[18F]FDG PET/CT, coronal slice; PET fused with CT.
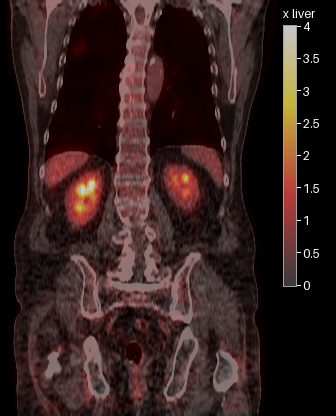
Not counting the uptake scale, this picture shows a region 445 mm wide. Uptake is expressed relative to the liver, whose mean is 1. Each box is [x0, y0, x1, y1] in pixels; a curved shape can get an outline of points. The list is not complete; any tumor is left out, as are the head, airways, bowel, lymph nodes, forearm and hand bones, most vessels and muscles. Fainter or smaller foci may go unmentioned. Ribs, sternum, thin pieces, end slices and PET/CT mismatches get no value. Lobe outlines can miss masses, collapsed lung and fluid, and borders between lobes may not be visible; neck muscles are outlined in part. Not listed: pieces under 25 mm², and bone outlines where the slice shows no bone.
The plane lies in the back part of the trunk.
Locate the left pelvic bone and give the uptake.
At [163, 328, 197, 399]; about 0.2 x liver.
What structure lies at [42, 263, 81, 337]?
Right gluteus medius, about 0.2 x liver.
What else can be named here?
Left ribs: [193, 9, 202, 18] and [155, 13, 160, 18] and [205, 28, 210, 37] and [208, 47, 214, 55] and [211, 66, 217, 74] and [211, 84, 216, 96] and [215, 109, 219, 118] and [222, 138, 225, 149] and [224, 175, 228, 187] and [219, 206, 224, 215]
Left scapula: outline 206,0 239,0 239,2 231,3 229,19 229,37 232,44 236,72 233,102 230,102 228,96 231,74 228,25 220,9 213,2 206,2; about 0.3 x liver
Left gluteus medius: [192, 263, 239, 349]; about 0.2 x liver
Upper lobe of the left lung: [154, 6, 206, 58]; about 0.2 x liver
Lower lobe of the left lung: [150, 50, 221, 155]; about 0.2 x liver
Right psoas muscle: [98, 191, 114, 237]; about 0.3 x liver
Right iliac bone: [71, 256, 98, 318]; about 0.4 x liver
Right scapula: outline 46,0 63,0 63,2 59,2 52,9 47,19 46,58 42,69 44,93 43,96 40,96 39,81 44,58 47,18; about 0.4 x liver
Right kidney: [65, 172, 100, 227]; about 2.1 x liver
Spleen: [182, 147, 221, 187]; about 0.7 x liver
Right ribs: [79, 0, 85, 8] and [124, 13, 127, 18] and [69, 19, 74, 24] and [64, 38, 68, 46] and [59, 56, 65, 65] and [57, 78, 61, 90] and [51, 100, 55, 112] and [44, 131, 47, 143] and [40, 166, 43, 177] and [45, 206, 49, 215]
Right pelvic bone: [83, 338, 109, 399]; about 0.2 x liver
Aorta: [147, 56, 163, 102]; about 0.5 x liver
Left femur: [214, 350, 237, 393]; about 0.1 x liver
Left kidney: [163, 166, 199, 209]; about 1.4 x liver
Left psoas muscle: [151, 191, 172, 246]; about 0.2 x liver
Right femur: [45, 353, 60, 377]
Liver: [45, 153, 88, 187]; mean uptake on this slice 1.0 times the whole liver's mean
Sacrum: [96, 278, 174, 315]; about 0.3 x liver
Vertebrae (parts of 16 levels): [120, 0, 159, 8] and [128, 9, 151, 27] and [128, 28, 150, 46] and [127, 44, 148, 62] and [124, 59, 145, 74] and [122, 72, 144, 90] and [121, 88, 144, 105] and [120, 106, 145, 121] and [119, 122, 148, 140] and [116, 141, 148, 159] and [115, 160, 150, 180] and [114, 181, 148, 202] and [117, 203, 148, 224] and [112, 228, 130, 243] and [145, 228, 155, 240] and [118, 244, 134, 268] and [145, 244, 160, 262] and [106, 263, 131, 277] and [145, 263, 170, 281]; about 0.6 x liver
Upper lobe of the right lung: [66, 0, 125, 68]; about 0.2 x liver
Right gluteus maximus: [34, 300, 44, 324]
Left iliac bone: [172, 253, 200, 324]; about 0.4 x liver
Lower lobe of the right lung: [46, 53, 125, 165]; about 0.2 x liver
On PET there is increased uptake at [174, 175, 176, 180] and [182, 175, 188, 180], in or next to the left kidney (highest among them: up to 2.9 x liver). On PET there is increased uptake at [76, 178, 96, 202] and [76, 203, 85, 212], in or next to the right kidney (highest among them: peak above the display maximum of 4 x liver).